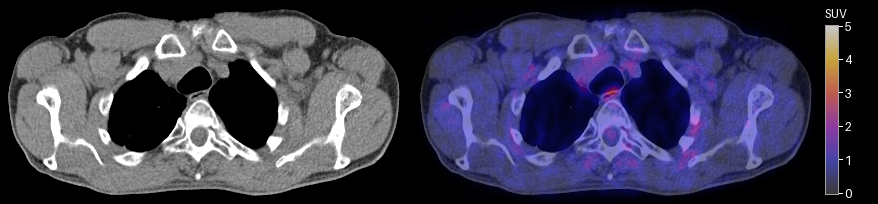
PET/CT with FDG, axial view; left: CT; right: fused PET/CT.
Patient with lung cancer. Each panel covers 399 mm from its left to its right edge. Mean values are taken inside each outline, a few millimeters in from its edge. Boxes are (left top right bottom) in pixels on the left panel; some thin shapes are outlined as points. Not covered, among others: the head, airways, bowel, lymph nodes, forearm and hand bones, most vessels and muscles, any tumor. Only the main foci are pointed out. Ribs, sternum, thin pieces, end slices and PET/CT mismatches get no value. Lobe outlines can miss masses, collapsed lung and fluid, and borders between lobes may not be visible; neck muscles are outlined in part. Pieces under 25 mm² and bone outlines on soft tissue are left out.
Chest.
Outlined structures:
Left upper lobe: (209 61 276 147); SUVmean 0.4
Right upper lobe: (109 71 185 150); SUVmean 0.5
Left deep back muscles: (203 154 234 176); SUVmean 1.2
Right deep back muscles: (157 154 193 176); SUVmean 1.1
Left clavicle: (212 29 237 51); SUVmean 0.8
Right clavicle: (154 34 184 58); SUVmean 0.6
Left scapula: outline 344,85 352,86 361,96 360,103 344,117 341,152 348,162 335,168 337,151 331,144 322,142 321,145 313,143 293,161 278,165 277,160 282,156 313,139 327,138 335,118 336,95; SUVmean 0.9
Right scapula: outline 47,86 53,86 60,96 58,119 62,135 72,142 83,138 93,146 103,165 86,145 69,146 65,142 56,148 56,168 45,164 44,160 54,152 55,146 50,113 37,101 37,95; SUVmean 0.8
Sternum: (193 27 200 34)
Vertebrae (parts of two levels): (185 100 217 127) and outline 188,126 193,126 188,135 192,145 202,148 211,131 218,141 230,148 233,157 229,159 213,148 199,159 187,151 166,154 169,145 185,137; SUVmean 1.0
Right ribs: (127 57 147 79) and (100 95 112 114) and (165 119 182 141) and (100 130 110 143) and (116 152 144 164)
Left ribs: (252 61 273 86) and (279 107 287 123) and outline 218,124 240,145 253,152 256,159 237,153 219,136 and (268 137 281 149)
A focus of increased uptake lies in the chest, near the midline, at (196 90 202 94); peak SUV 2.9 in this picture.